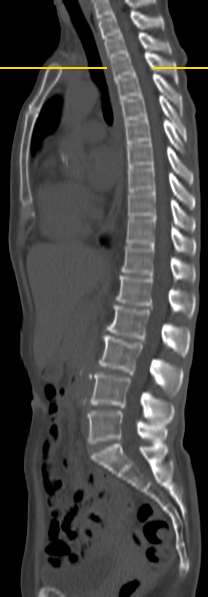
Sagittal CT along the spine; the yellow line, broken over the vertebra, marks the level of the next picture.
The line crosses the T4 vertebral body.
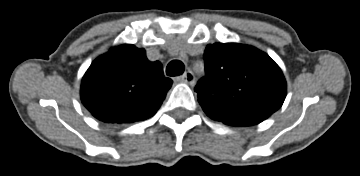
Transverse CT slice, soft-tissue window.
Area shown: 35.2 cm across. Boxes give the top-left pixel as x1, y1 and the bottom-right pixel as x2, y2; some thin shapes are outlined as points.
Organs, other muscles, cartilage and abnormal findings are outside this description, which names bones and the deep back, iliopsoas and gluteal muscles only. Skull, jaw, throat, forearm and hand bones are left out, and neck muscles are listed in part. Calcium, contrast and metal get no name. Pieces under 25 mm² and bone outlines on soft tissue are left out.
Labeled structures:
- T4 vertebra: x1=165 y1=84 x2=195 y2=109 and outline 162,116 168,120 174,120 176,124 186,123 198,116 200,123 196,123 183,133 180,149 176,149 178,138 175,130 171,126 161,123
- Part of T5: x1=187 y1=115 x2=197 y2=120
- Left 1st rib: x1=214 y1=24 x2=238 y2=42
- Left 2nd rib: x1=269 y1=50 x2=284 y2=71
- Left 3rd rib: x1=282 y1=93 x2=291 y2=111
- Left 4th rib: x1=258 y1=120 x2=272 y2=131
- Left 5th rib: x1=203 y1=118 x2=231 y2=133
- Right 1st rib: x1=115 y1=21 x2=148 y2=43
- Right 2nd rib: x1=78 y1=60 x2=90 y2=79
- Right 3rd rib: x1=75 y1=101 x2=81 y2=114
- Right 4th rib: x1=85 y1=118 x2=98 y2=129
- Right 5th rib: x1=127 y1=107 x2=164 y2=132
- Sternum: x1=151 y1=18 x2=192 y2=34
- Left clavicle: x1=188 y1=23 x2=210 y2=43
- Right clavicle: x1=142 y1=29 x2=164 y2=44
- Left scapula: outline 314,96 318,97 317,101 305,109 297,124 273,142 269,154 243,158 250,148 267,143 291,126 302,112 304,98
- Right scapula: outline 42,99 54,100 59,117 89,143 111,147 118,156 114,157 107,152 88,154 84,142 59,120 52,106 41,105
- Left deep back muscles: x1=185 y1=129 x2=215 y2=149
- Right deep back muscles: x1=144 y1=129 x2=174 y2=149